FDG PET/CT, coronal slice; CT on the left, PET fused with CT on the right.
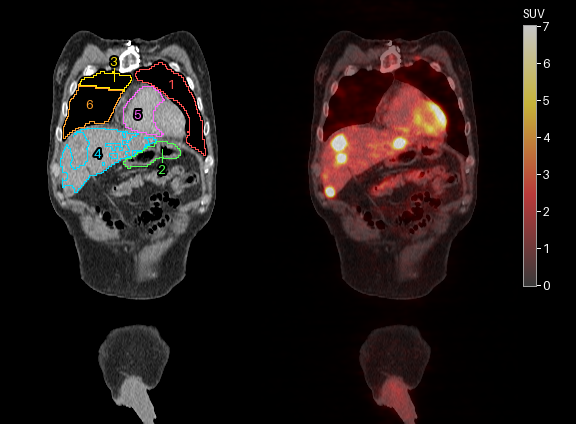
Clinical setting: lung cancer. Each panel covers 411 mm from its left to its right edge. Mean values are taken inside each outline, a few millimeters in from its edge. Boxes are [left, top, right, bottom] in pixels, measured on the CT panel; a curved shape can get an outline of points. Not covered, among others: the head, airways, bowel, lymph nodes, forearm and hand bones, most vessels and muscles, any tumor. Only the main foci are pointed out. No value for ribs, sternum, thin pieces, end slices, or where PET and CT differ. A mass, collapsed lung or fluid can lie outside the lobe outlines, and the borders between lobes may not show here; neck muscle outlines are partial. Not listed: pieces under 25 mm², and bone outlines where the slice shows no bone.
The plane lies in the front part of the trunk.
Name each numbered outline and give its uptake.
1: left upper lobe, SUVmean 0.6
2: stomach, SUVmean 1.4; in or next to it: peak above SUV 7, the top of the scale
3: right upper lobe, SUVmean 0.7
4: liver, SUVmean 2.0
5: right ventricle, SUVmean 2.0
6: right middle lobe, SUVmean 0.9
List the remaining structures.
Myocardium: [154, 101, 185, 136]; SUVmean 4.2
Left ventricle: [161, 107, 181, 132]; SUVmean 4.1
Sternum: [119, 47, 138, 72]
Right ribs: [84, 66, 89, 76] and [70, 83, 77, 93] and [62, 103, 67, 115] and [56, 128, 61, 140]
Left ribs: [168, 64, 178, 70] and [186, 79, 192, 89] and [197, 99, 200, 110] and [203, 122, 208, 134] and [205, 158, 211, 164]
There is increased uptake at [70, 133, 86, 164], [63, 186, 73, 196] and [130, 139, 144, 147] (highest among them: peak above SUV 7, the top of the scale).